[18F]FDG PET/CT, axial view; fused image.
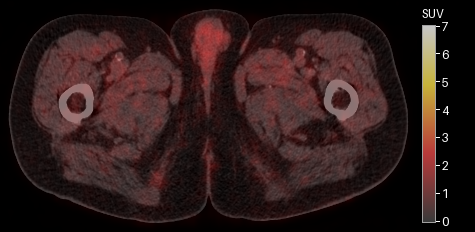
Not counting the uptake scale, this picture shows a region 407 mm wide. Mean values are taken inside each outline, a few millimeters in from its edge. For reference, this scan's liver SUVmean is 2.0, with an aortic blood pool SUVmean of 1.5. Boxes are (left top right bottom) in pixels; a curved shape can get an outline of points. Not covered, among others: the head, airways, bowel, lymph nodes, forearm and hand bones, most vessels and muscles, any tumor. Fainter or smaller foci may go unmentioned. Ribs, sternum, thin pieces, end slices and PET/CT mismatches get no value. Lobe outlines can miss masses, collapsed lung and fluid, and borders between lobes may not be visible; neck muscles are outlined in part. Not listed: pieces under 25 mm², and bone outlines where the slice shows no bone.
Level of the upper thighs, below the pelvic bones.
Structures:
Left gluteus maximus: (296 141 358 183); SUVmean 0.4
Right gluteus maximus: (59 144 137 191); SUVmean 0.5
Left femur: (324 79 358 120); SUVmean 0.6
Right femur: (59 83 93 123); SUVmean 0.7